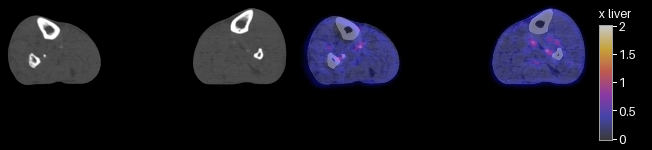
18F-FDG PET/CT, axial view (bone window); left: CT; right: fused PET/CT.
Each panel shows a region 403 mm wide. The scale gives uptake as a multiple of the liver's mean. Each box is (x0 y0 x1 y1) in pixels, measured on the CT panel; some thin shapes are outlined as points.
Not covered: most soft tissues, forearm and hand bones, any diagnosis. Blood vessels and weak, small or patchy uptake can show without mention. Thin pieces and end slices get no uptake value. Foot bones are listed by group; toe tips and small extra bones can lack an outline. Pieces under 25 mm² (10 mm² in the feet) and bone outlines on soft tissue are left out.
The slice passes through the lower legs.
Outlined structures:
- Left fibula: (253 48 263 59)
- Right fibula: (28 53 40 67); about 0.3 x liver
- Left tibia: (230 9 253 34); about 0.2 x liver
- Right tibia: (36 17 60 40); about 0.2 x liver